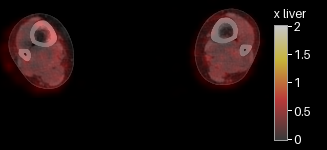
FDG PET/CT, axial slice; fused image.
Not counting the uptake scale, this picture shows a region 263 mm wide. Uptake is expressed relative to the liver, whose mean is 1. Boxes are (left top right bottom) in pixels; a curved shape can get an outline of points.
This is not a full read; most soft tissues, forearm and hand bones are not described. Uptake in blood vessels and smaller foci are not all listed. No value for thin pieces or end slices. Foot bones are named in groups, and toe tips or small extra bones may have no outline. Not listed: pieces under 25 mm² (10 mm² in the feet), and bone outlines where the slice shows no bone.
The slice passes through the lower legs.
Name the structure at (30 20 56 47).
Right tibia, mean uptake 0.3 times the liver's.
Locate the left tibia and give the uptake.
At (211 17 237 43); mean uptake 0.1 times the liver's.
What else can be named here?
Left fibula: (239 44 250 55)
Right fibula: (19 48 30 60)